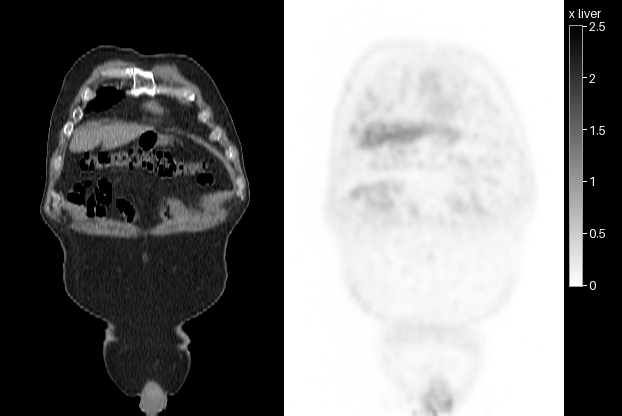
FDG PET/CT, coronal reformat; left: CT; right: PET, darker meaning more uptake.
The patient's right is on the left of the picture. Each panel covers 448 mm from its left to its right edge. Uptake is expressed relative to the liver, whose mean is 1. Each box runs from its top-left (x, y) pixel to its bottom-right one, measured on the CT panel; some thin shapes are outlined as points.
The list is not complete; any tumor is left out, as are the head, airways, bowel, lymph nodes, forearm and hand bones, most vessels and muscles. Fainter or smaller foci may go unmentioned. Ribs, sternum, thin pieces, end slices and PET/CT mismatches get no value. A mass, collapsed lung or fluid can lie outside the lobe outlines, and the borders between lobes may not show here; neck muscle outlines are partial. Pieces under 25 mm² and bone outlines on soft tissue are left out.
The plane lies in the front part of the trunk.
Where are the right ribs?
At (73, 109) to (82, 118) and (64, 125) to (72, 133).
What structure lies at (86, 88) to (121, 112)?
Right middle lobe.
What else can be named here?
Stomach: (137, 131) to (171, 149); mean uptake 0.3 times the liver's
Sternum: (132, 69) to (156, 96)
Liver: (70, 122) to (151, 152); mean uptake on this slice 0.9 times the whole liver's mean
Right ventricle: (152, 106) to (157, 108)